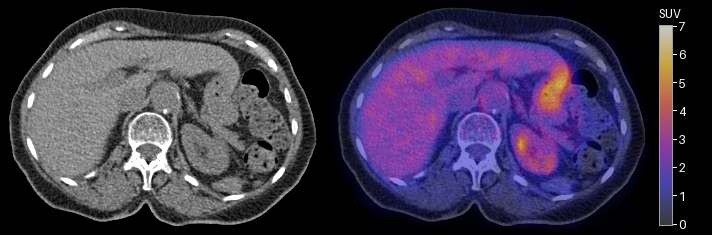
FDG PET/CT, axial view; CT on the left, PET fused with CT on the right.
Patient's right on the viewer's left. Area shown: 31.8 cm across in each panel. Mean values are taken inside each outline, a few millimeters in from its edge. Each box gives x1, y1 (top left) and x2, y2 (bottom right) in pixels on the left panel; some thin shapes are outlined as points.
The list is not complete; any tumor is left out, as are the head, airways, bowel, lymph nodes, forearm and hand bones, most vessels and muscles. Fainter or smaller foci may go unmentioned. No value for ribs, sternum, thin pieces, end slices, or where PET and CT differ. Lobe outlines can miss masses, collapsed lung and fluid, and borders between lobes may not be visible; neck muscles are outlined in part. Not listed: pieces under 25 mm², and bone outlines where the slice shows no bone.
Abdomen.
On this slice:
Left adrenal gland: x1=188 y1=102 x2=201 y2=122
Left kidney: x1=181 y1=123 x2=227 y2=173; SUVmean 3.2, above the liver
Liver: x1=31 y1=40 x2=238 y2=176; SUVmean 2.6
Pancreas: outline 204,116 210,117 225,130 237,134 244,149 231,146 226,139 221,138 204,121
Spleen: x1=213 y1=176 x2=240 y2=192
Stomach: x1=204 y1=74 x2=238 y2=124; SUVmean 3.9, above the liver
Aorta: x1=150 y1=82 x2=180 y2=110; SUVmean 2.2, below the liver
Inferior vena cava: x1=118 y1=88 x2=144 y2=110; SUVmean 2.0, below the liver
Portal and splenic vein: x1=110 y1=71 x2=124 y2=81
Left deep back muscles: x1=155 y1=173 x2=214 y2=213; SUVmean 0.8
Right deep back muscles: x1=79 y1=170 x2=138 y2=206; SUVmean 0.9
Vertebrae (parts of two levels): x1=124 y1=113 x2=170 y2=172 and x1=136 y1=159 x2=161 y2=189; SUVmean 1.7
Right ribs: x1=42 y1=65 x2=52 y2=76 and x1=28 y1=94 x2=33 y2=107 and x1=28 y1=139 x2=37 y2=159 and x1=87 y1=171 x2=95 y2=176 and x1=62 y1=177 x2=77 y2=184
Left ribs: x1=270 y1=60 x2=275 y2=70 and x1=285 y1=90 x2=291 y2=101 and x1=292 y1=120 x2=297 y2=133 and x1=272 y1=168 x2=283 y2=183 and x1=184 y1=176 x2=197 y2=184 and x1=224 y1=196 x2=241 y2=199
Increased uptake in or close to the left kidney lies at x1=188 y1=137 x2=197 y2=151; peak SUV 5.8 in this picture.